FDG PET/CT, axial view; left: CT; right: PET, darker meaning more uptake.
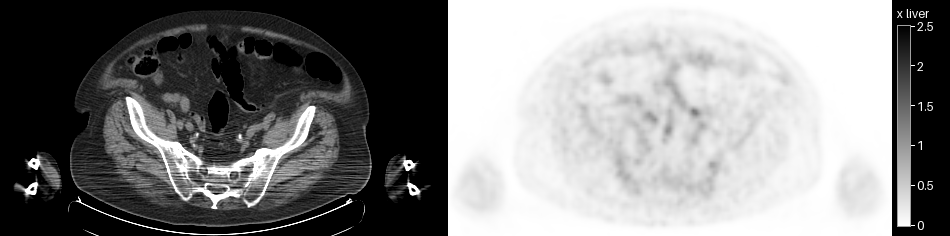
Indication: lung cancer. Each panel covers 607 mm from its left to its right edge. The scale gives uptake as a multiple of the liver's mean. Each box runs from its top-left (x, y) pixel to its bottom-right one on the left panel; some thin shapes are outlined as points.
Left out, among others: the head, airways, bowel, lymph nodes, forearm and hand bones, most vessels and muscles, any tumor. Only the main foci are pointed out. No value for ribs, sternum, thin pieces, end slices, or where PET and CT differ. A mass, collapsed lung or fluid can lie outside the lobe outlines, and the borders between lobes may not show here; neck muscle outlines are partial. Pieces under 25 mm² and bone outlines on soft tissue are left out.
Pelvis.
The left iliac artery is at (255, 124) to (260, 130). Right iliac artery at (177, 120) to (182, 128). Left iliac vein: (246, 125) to (255, 138). Right iliac vein at (185, 122) to (192, 130). Left deep back muscles (221, 199) to (240, 210): mean uptake 0.4 times the liver's. Right deep back muscles, (193, 195) to (210, 207), mean uptake 0.3 times the liver's. Left gluteus maximus (263, 173) to (320, 207): mean uptake 0.2 times the liver's. The right gluteus maximus is at (118, 170) to (174, 206), mean uptake 0.2 times the liver's. The left gluteus medius is at outline (328, 120) (333, 122) (336, 131) (334, 158) (324, 166) (306, 169) (279, 183) (272, 183) (274, 173) (285, 162) (310, 148) (320, 139) (323, 127), mean uptake 0.2 times the liver's. Right gluteus medius outline (109, 112) (114, 113) (121, 134) (131, 145) (162, 164) (164, 169) (162, 176) (136, 167) (123, 166) (112, 157) (106, 148) (104, 137) (104, 121): mean uptake 0.3 times the liver's. The left gluteus minimus is at outline (317, 111) (322, 112) (326, 120) (316, 139) (310, 145) (293, 151) (306, 138) (312, 117), mean uptake 0.2 times the liver's. Right gluteus minimus, outline (119, 103) (124, 106) (132, 127) (153, 147) (155, 152) (135, 143) (125, 133) (115, 116) (115, 108), mean uptake 0.3 times the liver's. Left iliopsoas, (261, 103) to (308, 147), mean uptake 0.3 times the liver's. Right iliopsoas, (134, 95) to (176, 139), mean uptake 0.4 times the liver's. The left ilium is at outline (311, 106) (314, 107) (314, 112) (305, 138) (298, 146) (279, 157) (263, 194) (257, 202) (248, 206) (244, 200) (259, 160) (258, 151) (275, 149) (288, 142) (294, 135) (302, 116), mean uptake 0.5 times the liver's. The right ilium is at outline (127, 97) (133, 99) (140, 107) (145, 125) (149, 130) (164, 140) (178, 144) (178, 152) (184, 163) (184, 191) (189, 198) (182, 198) (175, 190) (158, 148) (135, 131) (130, 118), mean uptake 0.6 times the liver's. The sacrum is at (179, 148) to (258, 208), mean uptake 0.4 times the liver's.